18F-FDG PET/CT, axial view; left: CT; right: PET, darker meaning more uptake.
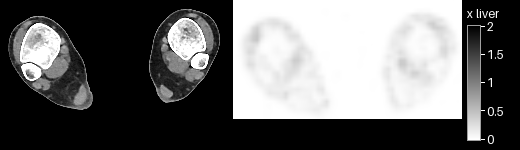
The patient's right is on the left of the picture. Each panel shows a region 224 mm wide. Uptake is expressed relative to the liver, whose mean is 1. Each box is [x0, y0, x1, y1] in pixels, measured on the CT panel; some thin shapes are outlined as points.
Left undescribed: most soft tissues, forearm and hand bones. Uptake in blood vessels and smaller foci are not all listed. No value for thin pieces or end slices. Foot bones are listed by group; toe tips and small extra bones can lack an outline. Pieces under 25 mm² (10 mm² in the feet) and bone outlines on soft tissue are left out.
The slice passes through the lower legs.
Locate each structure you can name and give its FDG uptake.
Structures:
- Left fibula: [190, 51, 208, 69]; about 0.1 x liver
- Right fibula: [21, 62, 40, 79]; about 0.1 x liver
- Left tibia: [167, 17, 206, 59]; about 0.1 x liver
- Right tibia: [20, 23, 60, 69]; about 0.1 x liver